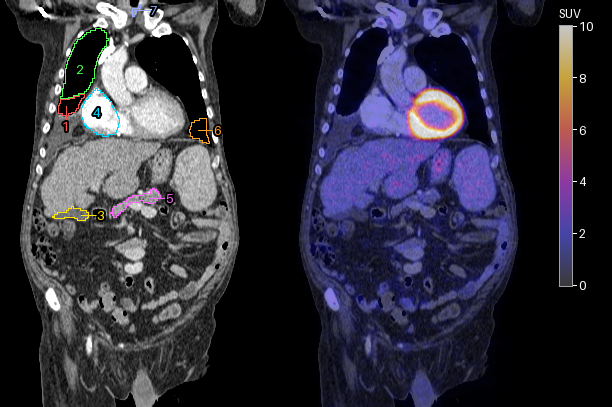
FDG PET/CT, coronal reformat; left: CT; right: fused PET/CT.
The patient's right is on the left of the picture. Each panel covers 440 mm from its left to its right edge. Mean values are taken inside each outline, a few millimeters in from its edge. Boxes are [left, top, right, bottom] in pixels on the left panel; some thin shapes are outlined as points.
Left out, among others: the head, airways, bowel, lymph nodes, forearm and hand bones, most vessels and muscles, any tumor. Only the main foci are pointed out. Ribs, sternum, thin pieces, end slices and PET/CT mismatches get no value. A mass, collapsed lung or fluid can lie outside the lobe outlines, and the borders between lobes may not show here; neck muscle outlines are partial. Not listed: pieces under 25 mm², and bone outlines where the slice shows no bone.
The plane lies in the middle of the trunk.
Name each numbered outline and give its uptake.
1: right middle lobe
2: right upper lobe, SUVmean about 0.4
3: gallbladder, SUVmean about 1.0
4: right atrium, SUVmean about 1.8
5: pancreas, SUVmean about 1.4
6: left lower lobe
7: left thyroid lobe
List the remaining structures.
Liver: [41, 139, 160, 217]
Left upper lobe: [136, 36, 205, 121]; SUVmean about 0.3
Spleen: [174, 144, 215, 209]
Stomach: [150, 148, 172, 183]
Right thyroid lobe: [123, 4, 131, 14]
Myocardium: outline 149,88 164,90 178,101 184,111 184,117 186,118 184,127 172,136 144,138 143,136 138,136 129,123 126,112 128,107 132,106 138,92; over SUV 10, where the scale ends
Left ventricle: [140, 96, 179, 132] and [129, 101, 133, 106]; SUVmean about 4.4
Right ventricle: [117, 109, 137, 138]; SUVmean about 2.4
Aorta: [101, 49, 130, 106]; SUVmean about 1.6
Right external iliac or femoral artery: [86, 336, 90, 353]
Right femoral vein: [95, 341, 96, 348]
Portal and splenic vein: [90, 182, 100, 190] and [129, 203, 141, 209]; SUVmean about 1.5
Main pulmonary artery: [124, 68, 145, 93]; SUVmean about 1.7
Right iliopsoas: [60, 309, 73, 337]
Right ilium: [46, 289, 59, 310]; SUVmean about 2.3
Left clavicle: [144, 9, 162, 29]; SUVmean about 1.9
Right clavicle: [97, 2, 126, 27]; SUVmean about 1.9
Right ribs: [93, 19, 106, 27] and [77, 32, 82, 37] and [66, 49, 69, 55] and [60, 69, 64, 78] and [55, 84, 59, 95] and [49, 103, 54, 113] and [43, 124, 48, 132] and [40, 148, 44, 157] and [36, 165, 41, 173]
Left ribs: [162, 24, 170, 35] and [182, 38, 187, 44] and [192, 56, 196, 63] and [199, 73, 202, 80] and [201, 90, 205, 98] and [206, 109, 211, 117] and [212, 131, 216, 143] and [212, 156, 219, 166]